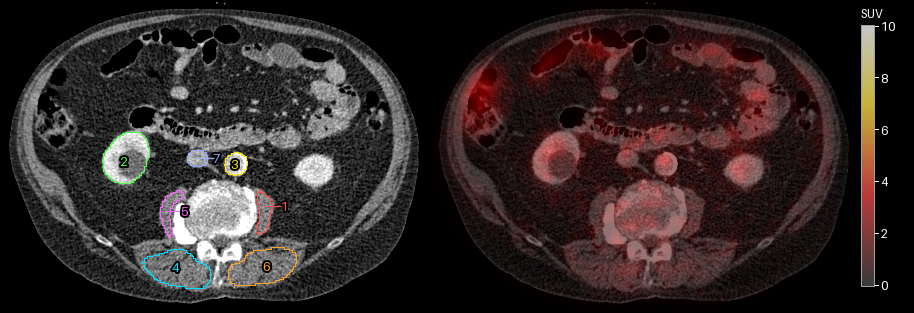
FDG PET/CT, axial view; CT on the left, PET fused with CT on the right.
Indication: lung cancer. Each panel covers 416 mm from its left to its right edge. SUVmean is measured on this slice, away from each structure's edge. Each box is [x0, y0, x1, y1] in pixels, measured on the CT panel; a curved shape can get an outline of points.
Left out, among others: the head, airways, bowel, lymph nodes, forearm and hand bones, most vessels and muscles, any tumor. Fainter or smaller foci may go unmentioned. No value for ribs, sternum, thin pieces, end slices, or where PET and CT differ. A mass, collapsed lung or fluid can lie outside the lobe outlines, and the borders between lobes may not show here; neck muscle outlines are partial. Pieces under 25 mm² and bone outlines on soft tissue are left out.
Abdominal level.
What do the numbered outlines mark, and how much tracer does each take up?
1: left psoas, SUVmean about 1.0
2: right kidney, SUVmean about 1.7
3: aorta, SUVmean about 2.3
4: right deep back muscles, SUVmean about 1.0
5: right psoas, SUVmean about 0.8
6: left deep back muscles, SUVmean about 0.8
7: inferior vena cava, SUVmean about 1.6
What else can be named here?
Left kidney: [294, 155, 332, 186]
Vertebrae (parts of two levels): [191, 190, 215, 206] and [237, 216, 248, 234] and [197, 241, 207, 259] and [233, 243, 241, 257] and [204, 246, 216, 259] and [222, 247, 238, 260] and [213, 266, 221, 285]
Right rib: [96, 235, 110, 245]
Left rib: [328, 238, 343, 246]